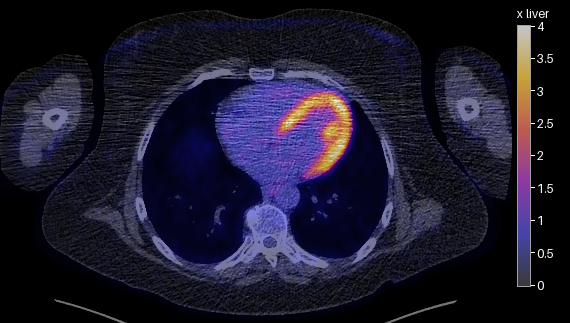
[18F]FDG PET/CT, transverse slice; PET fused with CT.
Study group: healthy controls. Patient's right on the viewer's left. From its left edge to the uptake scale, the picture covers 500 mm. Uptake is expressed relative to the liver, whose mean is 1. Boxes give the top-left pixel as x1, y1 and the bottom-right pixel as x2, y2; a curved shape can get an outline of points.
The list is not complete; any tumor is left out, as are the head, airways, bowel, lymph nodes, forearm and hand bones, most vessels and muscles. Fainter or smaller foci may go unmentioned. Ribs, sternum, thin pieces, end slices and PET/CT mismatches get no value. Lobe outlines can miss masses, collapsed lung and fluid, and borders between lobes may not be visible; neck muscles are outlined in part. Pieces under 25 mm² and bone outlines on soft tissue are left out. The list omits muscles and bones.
Thoracic level.
Left lower lobe, x1=290 y1=177 x2=386 y2=257, mean uptake 0.3 times the liver's. Right lower lobe, x1=143 y1=156 x2=260 y2=262, mean uptake 0.3 times the liver's. Right middle lobe x1=144 y1=79 x2=248 y2=168: mean uptake 0.2 times the liver's. The left upper lobe is at x1=321 y1=102 x2=387 y2=185, mean uptake 0.2 times the liver's. The myocardium is at outline 321,92 337,95 347,104 351,114 351,136 342,156 327,171 317,176 304,176 300,169 322,163 340,142 343,134 340,109 330,100 321,100 296,125 283,131 276,142 272,134 304,100, mean uptake 3.3 times the liver's. Left atrium, x1=252 y1=146 x2=299 y2=177, mean uptake 0.9 times the liver's. Right atrium x1=217 y1=114 x2=271 y2=163: mean uptake 0.9 times the liver's. Left ventricle x1=277 y1=101 x2=342 y2=168: mean uptake 1.4 times the liver's. Right ventricle, x1=240 y1=83 x2=322 y2=134, mean uptake 0.9 times the liver's. Aorta, x1=275 y1=186 x2=300 y2=208, mean uptake 0.8 times the liver's.